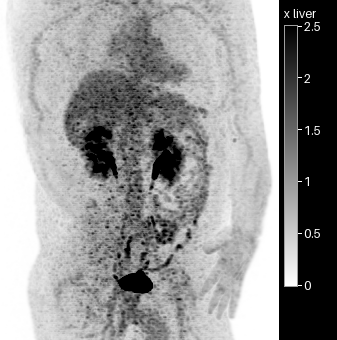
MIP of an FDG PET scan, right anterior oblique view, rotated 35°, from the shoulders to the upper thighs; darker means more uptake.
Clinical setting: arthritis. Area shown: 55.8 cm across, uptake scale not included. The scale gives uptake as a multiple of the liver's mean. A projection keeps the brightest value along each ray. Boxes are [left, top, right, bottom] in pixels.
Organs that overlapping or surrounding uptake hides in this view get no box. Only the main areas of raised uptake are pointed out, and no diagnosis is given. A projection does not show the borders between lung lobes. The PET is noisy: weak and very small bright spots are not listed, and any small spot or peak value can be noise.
The left thyroid lobe is at [145, 0, 155, 5], projected value about 1.2 x the liver's mean. Liver, [62, 67, 180, 153], projected value about 1.6 x the liver's mean. The right kidney is at [75, 119, 124, 182], peak above 2.5 times the liver's mean, the top of the scale. The left kidney is at [148, 125, 192, 189], peak above 2.5 times the liver's mean, the top of the scale. Urinary bladder [112, 269, 154, 295]: peak above 2.5 times the liver's mean, the top of the scale.
Further areas of uptake project over the abdomen or pelvis at [123, 235, 133, 258] and [155, 228, 168, 241]; highest among them: peak above 2.5 times the liver's mean, the top of the scale.